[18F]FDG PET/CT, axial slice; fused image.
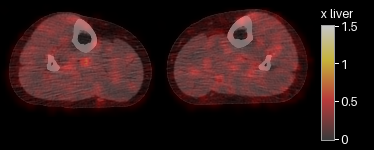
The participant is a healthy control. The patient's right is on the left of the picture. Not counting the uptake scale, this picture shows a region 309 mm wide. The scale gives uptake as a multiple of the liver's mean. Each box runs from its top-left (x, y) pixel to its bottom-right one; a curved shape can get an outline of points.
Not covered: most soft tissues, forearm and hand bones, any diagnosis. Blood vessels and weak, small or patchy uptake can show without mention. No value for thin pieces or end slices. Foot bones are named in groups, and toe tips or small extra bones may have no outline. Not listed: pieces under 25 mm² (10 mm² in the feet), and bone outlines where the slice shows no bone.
The slice passes through the lower legs.
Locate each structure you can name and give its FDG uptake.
Structures:
- Left fibula: (259, 55) to (270, 70)
- Right fibula: (47, 55) to (58, 71)
- Left tibia: (227, 16) to (252, 48); mean uptake 0.1 times the liver's
- Right tibia: (72, 19) to (96, 52); mean uptake 0.1 times the liver's